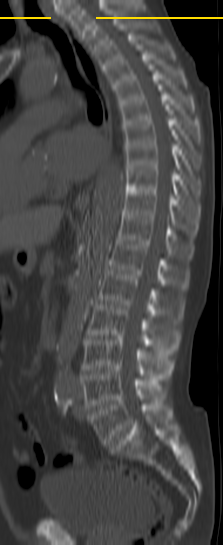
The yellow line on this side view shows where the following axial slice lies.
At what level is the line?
The slice is at T1.
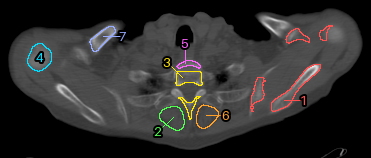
CT, axial slice, bone window.
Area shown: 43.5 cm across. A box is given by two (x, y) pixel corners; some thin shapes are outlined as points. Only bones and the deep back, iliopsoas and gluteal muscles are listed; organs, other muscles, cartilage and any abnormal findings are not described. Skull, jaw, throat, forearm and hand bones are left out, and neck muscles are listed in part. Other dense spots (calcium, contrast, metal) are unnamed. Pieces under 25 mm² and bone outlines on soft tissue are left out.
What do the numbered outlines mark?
1: left scapula
2: right deep back muscles
3: T1 vertebra
4: right humerus
5: C7 vertebra
6: left deep back muscles
7: right clavicle
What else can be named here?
Part of T2: (156, 89)-(182, 108) and (196, 90)-(220, 107)
Left 1st rib: (227, 63)-(243, 75)
Left 2nd rib: (213, 89)-(246, 102)
Right 1st rib: (129, 71)-(149, 81) and (164, 70)-(173, 78)
Right 2nd rib: (129, 93)-(163, 106)
Left clavicle: (262, 16)-(294, 38)
Left humerus: (327, 25)-(343, 44)
Right scapula: outline (56, 83) (67, 86) (83, 103) (97, 112) (103, 121) (95, 122) (86, 117) (54, 88) and (60, 46)-(88, 66) and (109, 90)-(126, 118)